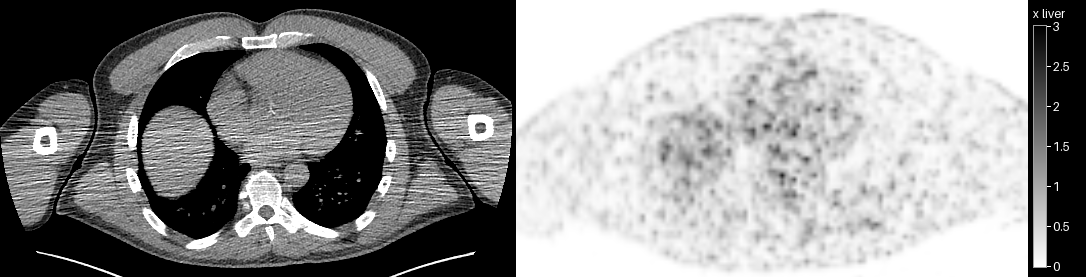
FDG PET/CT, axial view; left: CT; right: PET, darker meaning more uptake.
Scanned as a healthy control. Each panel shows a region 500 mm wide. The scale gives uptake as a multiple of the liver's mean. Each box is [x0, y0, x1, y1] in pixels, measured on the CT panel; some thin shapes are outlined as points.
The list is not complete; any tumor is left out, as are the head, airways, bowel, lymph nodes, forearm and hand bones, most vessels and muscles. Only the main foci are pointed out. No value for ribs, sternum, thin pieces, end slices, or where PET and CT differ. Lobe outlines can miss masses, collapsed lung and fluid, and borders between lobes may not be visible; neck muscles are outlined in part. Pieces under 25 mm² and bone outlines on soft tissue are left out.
Level of the lung bases and upper abdomen.
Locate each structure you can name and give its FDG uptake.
[{"structure": "liver", "location": "[144, 109, 209, 191]", "uptake": "mean uptake on this slice 0.9 times the whole liver's mean"}, {"structure": "left lower lobe", "location": "[293, 155, 383, 228]", "uptake": "mean uptake 0.4 times the liver's"}, {"structure": "right lower lobe", "location": "[138, 134, 249, 239]", "uptake": "mean uptake 0.4 times the liver's"}, {"structure": "right middle lobe", "location": "[138, 51, 243, 134]", "uptake": "mean uptake 0.2 times the liver's"}, {"structure": "left upper lobe", "location": "outline 312,43 329,44 340,49 349,55 369,81 383,118 386,137 383,160 367,154 327,156 341,142 350,125 355,113 353,94 340,68 321,54 301,48 302,44", "uptake": "mean uptake 0.2 times the liver's"}, {"structure": "myocardium", "location": "outline 317,65 330,65 345,76 351,90 351,115 344,132 330,149 311,154 304,147 327,138 337,124 341,112 340,87 331,75 318,74 293,100 277,100 277,95 301,73", "uptake": "mean uptake 0.5 times the liver's"}, {"structure": "left atrium", "location": "[246, 122, 302, 158]", "uptake": "mean uptake 0.9 times the liver's"}, {"structure": "right atrium", "location": "[208, 79, 253, 141]", "uptake": "mean uptake 0.9 times the liver's"}, {"structure": "left ventricle", "location": "[272, 75, 340, 146]", "uptake": "mean uptake 0.7 times the liver's"}, {"structure": "right ventricle", "location": "[238, 52, 317, 95]", "uptake": "mean uptake 0.7 times the liver's"}, {"structure": "aorta", "location": "[284, 163, 309, 188] and [250, 101, 264, 117]", "uptake": "mean uptake 0.7 times the liver's"}, {"structure": "left deep back muscles", "location": "[275, 227, 314, 251]", "uptake": "mean uptake 0.5 times the liver's"}, {"structure": "right deep back muscles", "location": "[220, 227, 267, 252]", "uptake": "mean uptake 0.3 times the liver's"}, {"structure": "left humerus", "location": "[467, 115, 493, 140]", "uptake": "mean uptake 0.2 times the liver's"}, {"structure": "right humerus", "location": "[32, 127, 57, 154]", "uptake": "mean uptake 0.3 times the liver's"}, {"structure": "sternum", "location": "[241, 34, 277, 48]"}, {"structure": "vertebrae (parts of two levels)", "location": "[237, 172, 296, 235] and [266, 225, 273, 238]", "uptake": "mean uptake 0.8 times the liver's"}, {"structure": "right ribs", "location": "[164, 47, 188, 71] and [127, 116, 136, 149] and [127, 170, 140, 192] and [244, 202, 248, 211] and [144, 210, 165, 235] and [188, 233, 220, 248]"}, {"structure": "left ribs", "location": "[368, 72, 385, 109] and [386, 142, 394, 161] and [378, 176, 390, 195] and outline 283,199 303,218 331,230 336,235 326,237 299,227 283,207 and [357, 212, 373, 229]"}]